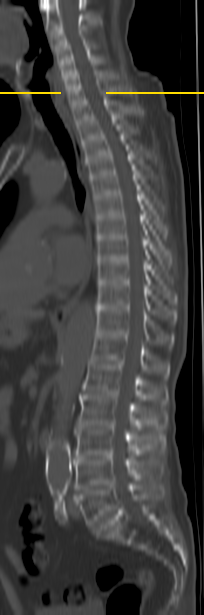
The yellow line on this side view shows where the following axial slice lies.
Level: C7.
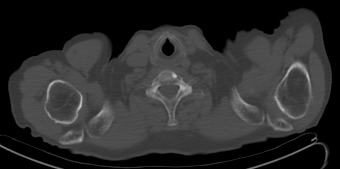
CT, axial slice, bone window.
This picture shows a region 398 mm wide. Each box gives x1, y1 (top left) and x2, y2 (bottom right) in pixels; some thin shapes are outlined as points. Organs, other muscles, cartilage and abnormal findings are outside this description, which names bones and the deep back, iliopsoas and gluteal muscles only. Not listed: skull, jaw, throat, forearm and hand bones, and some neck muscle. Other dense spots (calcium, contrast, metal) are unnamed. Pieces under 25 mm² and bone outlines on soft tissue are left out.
C7 vertebra at outline 163,71 174,73 184,82 197,79 191,85 191,92 177,102 174,124 168,123 169,114 164,104 147,95 146,90 140,86 150,85. Left clavicle: x1=234 y1=93 x2=259 y2=120. The right clavicle is at x1=90 y1=106 x2=111 y2=128. Left humerus at x1=273 y1=61 x2=311 y2=118. Right humerus at x1=44 y1=79 x2=82 y2=123. Left scapula: x1=268 y1=114 x2=291 y2=130. Right scapula: x1=61 y1=130 x2=83 y2=143. The left deep back muscles (part) are at x1=177 y1=103 x2=196 y2=123. Right deep back muscles (part): x1=139 y1=101 x2=163 y2=124.